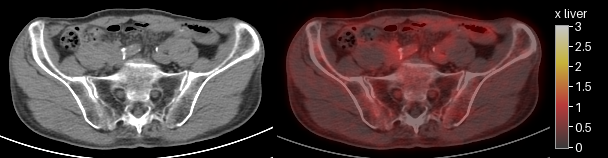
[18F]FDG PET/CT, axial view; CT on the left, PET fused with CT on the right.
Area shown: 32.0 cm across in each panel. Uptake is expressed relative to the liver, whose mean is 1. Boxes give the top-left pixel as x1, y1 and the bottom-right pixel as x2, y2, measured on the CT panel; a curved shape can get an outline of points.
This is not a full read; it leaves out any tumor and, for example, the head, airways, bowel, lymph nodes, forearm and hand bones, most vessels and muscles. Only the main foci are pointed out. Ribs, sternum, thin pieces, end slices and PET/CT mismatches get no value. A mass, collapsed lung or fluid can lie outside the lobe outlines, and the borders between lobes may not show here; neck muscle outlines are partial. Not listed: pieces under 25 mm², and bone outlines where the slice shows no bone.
Pelvis.
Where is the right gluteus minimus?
Outline 25,40 35,61 53,79 42,75 29,64 24,50.
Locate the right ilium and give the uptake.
Outline 37,21 43,23 42,42 52,64 66,76 85,78 102,114 103,125 100,128 92,126 85,119 68,87 45,71 35,60 28,29; mean uptake 0.5 times the liver's.
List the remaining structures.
Right gluteus medius: outline 16,56 21,57 39,76 68,93 75,106 70,108 30,95 14,72 13,59; mean uptake 0.3 times the liver's
Right iliopsoas: x1=46 y1=44 x2=106 y2=75; mean uptake 0.3 times the liver's
Left deep back muscles: x1=145 y1=123 x2=165 y2=137
Left iliac vein: x1=154 y1=52 x2=170 y2=63
Right gluteus maximus: x1=29 y1=100 x2=103 y2=141; mean uptake 0.3 times the liver's
Right iliac vein: x1=107 y1=54 x2=119 y2=64
Left iliopsoas: x1=169 y1=40 x2=233 y2=71; mean uptake 0.3 times the liver's
Right deep back muscles: x1=112 y1=126 x2=134 y2=138; mean uptake 0.3 times the liver's
Left gluteus maximus: x1=175 y1=98 x2=237 y2=138; mean uptake 0.3 times the liver's
Sacrum: x1=88 y1=62 x2=186 y2=133; mean uptake 0.5 times the liver's
Left gluteus medius: outline 252,57 256,57 256,64 242,86 202,106 197,105 208,84; mean uptake 0.3 times the liver's
Right iliac artery: x1=104 y1=44 x2=139 y2=57
Left iliac artery: x1=156 y1=44 x2=168 y2=52
Left ilium: outline 241,24 250,27 256,35 257,51 207,80 187,119 181,125 170,126 167,116 185,86 188,74 209,72 223,63 236,48; mean uptake 0.4 times the liver's